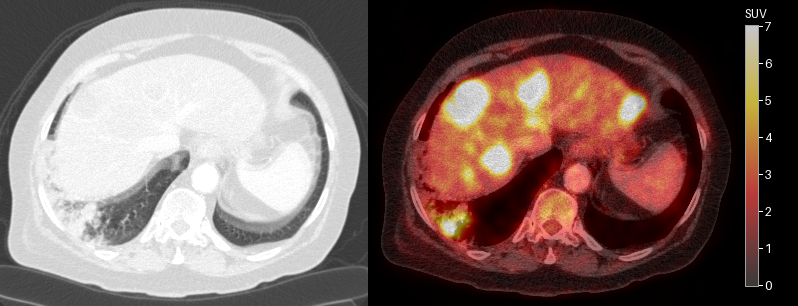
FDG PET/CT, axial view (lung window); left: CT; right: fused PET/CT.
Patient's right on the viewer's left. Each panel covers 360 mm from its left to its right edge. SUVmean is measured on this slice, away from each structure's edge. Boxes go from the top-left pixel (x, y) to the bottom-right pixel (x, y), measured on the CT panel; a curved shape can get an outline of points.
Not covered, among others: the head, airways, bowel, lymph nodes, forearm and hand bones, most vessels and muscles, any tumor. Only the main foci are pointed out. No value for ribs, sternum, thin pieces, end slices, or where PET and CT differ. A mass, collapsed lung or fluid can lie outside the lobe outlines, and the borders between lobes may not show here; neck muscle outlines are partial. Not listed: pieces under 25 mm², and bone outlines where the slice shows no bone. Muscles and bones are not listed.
Lower chest and upper abdomen.
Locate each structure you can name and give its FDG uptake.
The liver is at (55, 54) to (260, 197), SUVmean 3.0. Left lower lobe, outline (309, 98) (319, 112) (328, 146) (326, 179) (316, 205) (296, 233) (286, 239) (249, 246) (229, 242) (215, 228) (212, 219) (215, 204) (241, 220) (276, 221) (296, 211) (311, 193) (320, 169) (320, 137) (314, 115) (291, 102), SUVmean 0.6. Right lower lobe, outline (181, 150) (188, 152) (188, 165) (166, 187) (148, 222) (136, 236) (114, 245) (107, 244) (109, 241) (104, 240) (102, 231) (90, 238) (90, 228) (95, 229) (100, 224) (97, 217) (103, 212) (97, 210) (98, 201) (104, 204) (105, 200) (130, 190) (143, 178) (153, 175) (161, 160) and (48, 95) to (69, 139), SUVmean 0.7. The spleen is at (238, 146) to (311, 210), SUVmean 2.4. Stomach: (234, 134) to (249, 160) and (254, 135) to (260, 142). Aorta, (192, 164) to (217, 191), SUVmean 2.7. The inferior vena cava is at (152, 134) to (179, 151), SUVmean 2.8.
Focal uptake in the chest, right of the midline, next to the right lower lobe, at (65, 213) to (98, 237): peak above SUV 7, the top of the scale.
There is also increased uptake at (71, 79) to (118, 129), (143, 69) to (177, 128), (108, 139) to (139, 175), (246, 92) to (273, 116), (94, 143) to (101, 152) and (103, 130) to (109, 136) (highest among them: peak above SUV 7, the top of the scale).